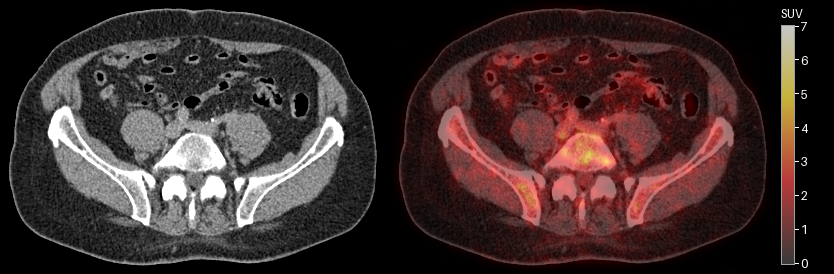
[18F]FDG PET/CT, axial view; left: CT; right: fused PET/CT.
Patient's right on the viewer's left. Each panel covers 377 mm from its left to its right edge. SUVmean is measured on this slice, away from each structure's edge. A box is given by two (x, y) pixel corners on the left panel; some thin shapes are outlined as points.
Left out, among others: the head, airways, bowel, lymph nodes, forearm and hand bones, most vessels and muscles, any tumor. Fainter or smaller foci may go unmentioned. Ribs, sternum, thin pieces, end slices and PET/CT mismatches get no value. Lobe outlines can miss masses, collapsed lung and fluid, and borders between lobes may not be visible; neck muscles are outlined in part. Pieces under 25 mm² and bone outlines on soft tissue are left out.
Pelvis.
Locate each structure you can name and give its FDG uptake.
The left iliac artery is at (212, 111)-(237, 124). The right iliac artery is at (175, 108)-(188, 122). The left iliac vein is at (186, 120)-(219, 138), mean SUV 2.1. Right common iliac vein at (164, 120)-(180, 138). Left paraspinal muscles, (200, 202)-(231, 235), mean SUV 1.0. The right paraspinal muscles are at (154, 199)-(187, 233), mean SUV 1.0. The right gluteus maximus is at (107, 217)-(130, 226). The left gluteus medius is at outline (332, 146) (336, 146) (336, 165) (330, 179) (313, 198) (273, 218) (260, 216) (258, 208) (272, 191) (307, 170), mean SUV 1.2. Right gluteus medius (54, 145)-(130, 210): mean SUV 1.3. Left psoas muscle, (226, 114)-(267, 156), mean SUV 1.3. Left iliacus muscle, outline (318, 122) (320, 127) (316, 139) (297, 161) (277, 172) (257, 172) (260, 166) (296, 150), mean SUV 1.1. Right psoas muscle, (123, 111)-(162, 152), mean SUV 1.2. Right iliacus muscle, outline (81, 126) (128, 164) (118, 165) (103, 158) (84, 138), mean SUV 0.8. Left iliac bone, outline (328, 116) (342, 128) (342, 142) (331, 145) (310, 164) (264, 193) (254, 208) (253, 221) (238, 227) (237, 208) (248, 189) (249, 180) (279, 174) (293, 166) (311, 149), mean SUV 2.1. The right iliac bone is at outline (63, 105) (70, 106) (77, 132) (100, 159) (120, 170) (139, 171) (150, 205) (148, 226) (132, 216) (134, 206) (131, 199) (110, 175) (65, 142) (58, 139) (54, 144) (49, 138) (47, 131) (52, 116), mean SUV 2.3. Sacrum: (140, 171)-(154, 187) and (234, 177)-(245, 190). Vertebra, (155, 134)-(223, 170) and (168, 179)-(185, 198) and (201, 180)-(217, 198) and (189, 200)-(193, 213), mean SUV 3.1.